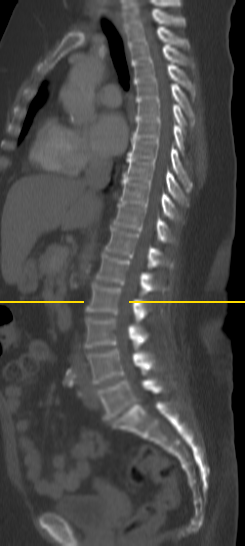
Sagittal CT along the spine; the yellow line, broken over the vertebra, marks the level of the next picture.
The line runs through the body of L2.
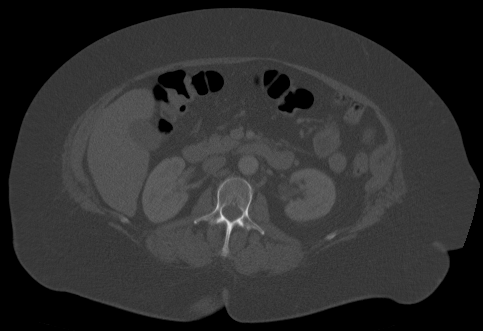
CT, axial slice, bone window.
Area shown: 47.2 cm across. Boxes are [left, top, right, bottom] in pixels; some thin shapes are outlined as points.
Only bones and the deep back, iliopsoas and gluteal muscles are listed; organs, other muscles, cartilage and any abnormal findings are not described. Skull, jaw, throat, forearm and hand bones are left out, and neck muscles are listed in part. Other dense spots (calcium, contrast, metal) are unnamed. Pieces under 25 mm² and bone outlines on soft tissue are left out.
L2 vertebra at outline 229,177 241,177 250,184 247,215 264,233 254,227 248,229 234,224 228,236 227,255 222,255 225,222 194,221 215,209 219,185. Left 12th rib at [328, 233, 335, 238]. Left deep back muscles at [232, 233, 298, 272]. Right deep back muscles at [151, 225, 221, 264]. Left psoas at [252, 193, 267, 221]. The right psoas is at [195, 188, 211, 212].